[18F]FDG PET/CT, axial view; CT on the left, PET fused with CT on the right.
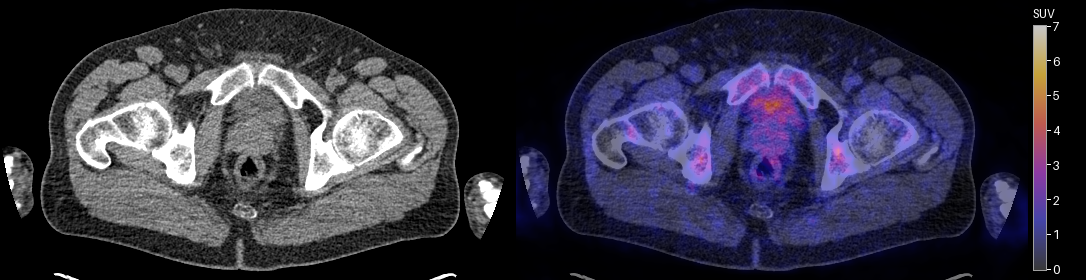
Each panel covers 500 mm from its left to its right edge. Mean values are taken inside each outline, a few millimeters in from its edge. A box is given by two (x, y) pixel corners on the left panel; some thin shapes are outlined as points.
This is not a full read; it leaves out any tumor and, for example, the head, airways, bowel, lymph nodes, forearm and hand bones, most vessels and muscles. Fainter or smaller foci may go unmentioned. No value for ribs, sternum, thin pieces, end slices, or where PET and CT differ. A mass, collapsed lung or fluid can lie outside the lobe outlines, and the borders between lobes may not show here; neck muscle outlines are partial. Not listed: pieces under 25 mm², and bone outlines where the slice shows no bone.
Pelvic level.
Urinary bladder, (234, 91)-(283, 122), peak SUV 4.7 in this picture. The left femoral artery is at (337, 74)-(345, 84). Right femoral artery at (164, 65)-(174, 75). Left femoral vein at (326, 77)-(337, 90). Right femoral vein at (174, 66)-(188, 81). The left gluteus maximus is at (258, 166)-(433, 244), SUVmean 0.7. Right gluteus maximus, (75, 171)-(223, 242), SUVmean 0.7. Left iliopsoas, (341, 82)-(376, 107), SUVmean 1.0. Right iliopsoas, (127, 76)-(165, 95), SUVmean 1.1. Left acetabulum and ischium, (306, 120)-(353, 190), SUVmean 1.8. Left pubic bone outline (266, 65) (293, 74) (303, 89) (328, 111) (327, 116) (324, 118) (313, 99) (304, 99) (295, 109) (270, 89) (258, 84) (258, 76): SUVmean 2.0. Right ischium (152, 123)-(194, 184): SUVmean 1.7. Right pubic bone, (208, 63)-(253, 104), SUVmean 2.1. The coccyx or lowest sacrum is at (237, 203)-(256, 216). Left femur, (331, 109)-(404, 166) and (401, 142)-(421, 164), SUVmean 1.0. Right femur, (76, 100)-(172, 168), SUVmean 0.9.
On PET there is increased uptake at (250, 102)-(262, 108), in or next to the urinary bladder (peak SUV 4.6 in this picture).